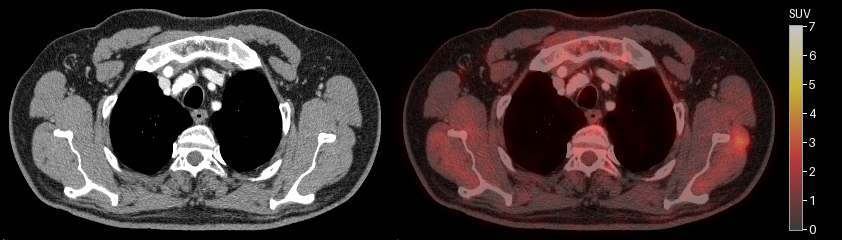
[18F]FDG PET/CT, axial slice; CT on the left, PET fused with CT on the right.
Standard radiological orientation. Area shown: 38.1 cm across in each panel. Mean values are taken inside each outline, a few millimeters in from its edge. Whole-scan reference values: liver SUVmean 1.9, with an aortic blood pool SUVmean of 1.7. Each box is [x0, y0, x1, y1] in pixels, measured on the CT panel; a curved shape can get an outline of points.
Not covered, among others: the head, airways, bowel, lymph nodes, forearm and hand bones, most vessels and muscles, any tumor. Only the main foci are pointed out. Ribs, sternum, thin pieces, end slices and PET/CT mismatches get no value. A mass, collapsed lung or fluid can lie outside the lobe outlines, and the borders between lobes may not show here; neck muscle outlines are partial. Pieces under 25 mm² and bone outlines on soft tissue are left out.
Chest.
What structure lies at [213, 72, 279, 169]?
Upper lobe of the left lung, mean SUV 0.3, well below the liver.
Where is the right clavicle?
At [164, 64, 172, 75].
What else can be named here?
Left paraspinal muscles: [199, 172, 227, 197]; mean SUV 0.7
Left ribs: [242, 47, 261, 69] and [279, 104, 289, 134] and [214, 146, 225, 164] and [250, 161, 279, 180]
Sternum: [168, 36, 230, 62]
Right paraspinal muscles: [160, 172, 190, 197]; mean SUV 0.6
Vertebrae (parts of two levels): [179, 126, 215, 146] and [170, 149, 225, 177]; mean SUV 2.0
Left scapula: outline 321,133 330,133 335,138 320,146 313,168 301,179 297,188 303,195 312,194 312,200 286,201 271,207 270,200 283,198 311,166
Right ribs: [136, 50, 156, 71] and [103, 96, 116, 117] and [172, 145, 177, 157] and [105, 149, 121, 171]
Right scapula: outline 57,129 72,133 72,145 78,153 81,168 93,183 117,195 115,204 106,193 95,188 76,196 65,192 66,187 79,188 84,181 76,154 66,138 55,135
Upper lobe of the right lung: [111, 73, 190, 172]; mean SUV 0.3, well below the liver
There is a focus of increased uptake at the level of the chest, 15 cm left of the midline (SUV up to 3.2 here), at [340, 133, 351, 150].